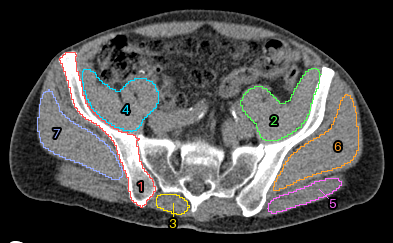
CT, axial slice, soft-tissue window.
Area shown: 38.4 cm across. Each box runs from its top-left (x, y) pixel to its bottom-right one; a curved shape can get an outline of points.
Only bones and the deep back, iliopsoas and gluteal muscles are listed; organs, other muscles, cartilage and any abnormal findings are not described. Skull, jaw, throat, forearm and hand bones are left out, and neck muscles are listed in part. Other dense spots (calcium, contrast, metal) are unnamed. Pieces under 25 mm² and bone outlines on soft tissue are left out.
Pelvis.
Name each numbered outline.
1: right ilium
2: left iliopsoas
3: right deep back muscles
4: right iliopsoas
5: left gluteus maximus
6: left gluteus medius
7: right gluteus medius
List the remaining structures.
Left ilium: outline (322, 68) (333, 71) (324, 101) (323, 119) (312, 133) (286, 152) (261, 208) (245, 216) (236, 198) (256, 176) (265, 156) (262, 149) (267, 144) (284, 140) (304, 125) (319, 88)
Sacrum: (139, 138) to (262, 211)
Left deep back muscles: (200, 200) to (233, 217)
Right gluteus maximus: (54, 164) to (124, 200)
Left gluteus minimus: (317, 80) to (341, 131)
Right gluteus minimus: outline (57, 71) (61, 72) (64, 78) (70, 103) (87, 123) (77, 122) (60, 110) (56, 87)